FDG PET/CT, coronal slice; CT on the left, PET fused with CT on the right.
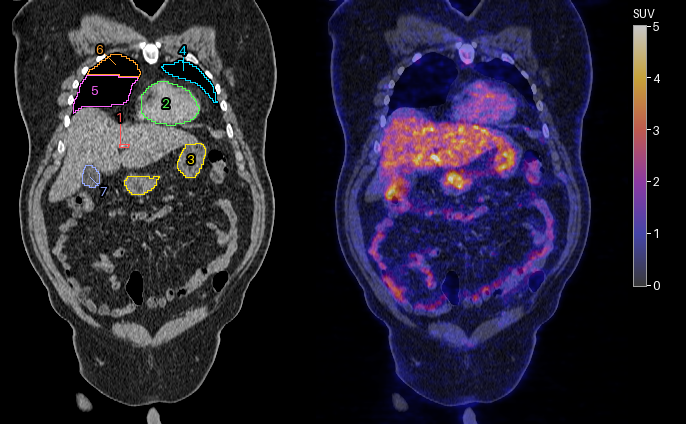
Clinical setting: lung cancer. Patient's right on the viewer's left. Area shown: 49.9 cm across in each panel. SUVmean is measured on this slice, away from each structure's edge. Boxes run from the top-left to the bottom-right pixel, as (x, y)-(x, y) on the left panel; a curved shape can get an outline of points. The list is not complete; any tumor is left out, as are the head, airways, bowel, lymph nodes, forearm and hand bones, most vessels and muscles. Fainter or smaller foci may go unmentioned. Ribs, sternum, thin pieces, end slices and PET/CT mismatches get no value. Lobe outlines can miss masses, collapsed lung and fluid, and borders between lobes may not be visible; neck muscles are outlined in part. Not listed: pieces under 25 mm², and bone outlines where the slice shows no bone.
The plane lies in the front part of the trunk.
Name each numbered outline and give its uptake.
1: portal and splenic vein
2: right ventricle, SUVmean 1.7
3: stomach, SUVmean 2.8; within 1 cm of its outline or inside it: peak above SUV 5, the top of the scale
4: left upper lobe, SUVmean 0.5
5: right middle lobe, SUVmean 0.4
6: right upper lobe, SUVmean 0.5
7: gallbladder, SUVmean 1.7
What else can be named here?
Liver: (49, 107)-(196, 202); SUVmean 2.6 outside the focus
Sternum: (141, 43)-(158, 63)
Right ribs: (96, 54)-(104, 61) and (82, 68)-(87, 74) and (73, 81)-(78, 87) and (68, 96)-(72, 104) and (65, 116)-(68, 127) and (58, 141)-(64, 151)
Left ribs: (185, 54)-(196, 63) and (205, 71)-(211, 78) and (214, 84)-(219, 93) and (220, 101)-(225, 110) and (226, 124)-(231, 138)
There is a focus of increased uptake at the edge of the liver (peak SUV 4.7 in this picture), at (71, 188)-(79, 198).